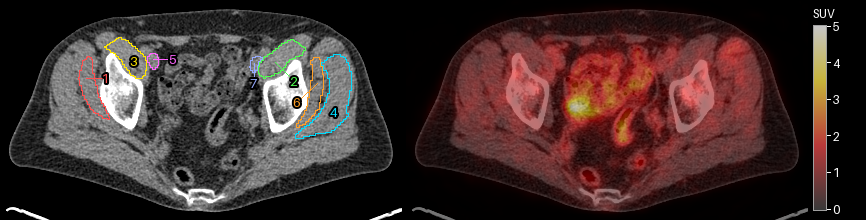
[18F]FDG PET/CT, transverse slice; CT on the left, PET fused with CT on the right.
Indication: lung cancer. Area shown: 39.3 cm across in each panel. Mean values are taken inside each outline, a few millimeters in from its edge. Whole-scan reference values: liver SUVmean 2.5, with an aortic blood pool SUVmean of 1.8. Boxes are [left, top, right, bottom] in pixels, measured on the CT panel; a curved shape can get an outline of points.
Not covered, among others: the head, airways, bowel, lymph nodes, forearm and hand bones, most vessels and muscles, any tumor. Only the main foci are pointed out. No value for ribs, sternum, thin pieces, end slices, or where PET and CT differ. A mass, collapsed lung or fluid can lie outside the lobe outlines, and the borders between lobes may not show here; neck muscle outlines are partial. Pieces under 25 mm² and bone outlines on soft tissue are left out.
Pelvis.
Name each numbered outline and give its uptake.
1: right gluteus minimus, mean SUV 1.1
2: left iliopsoas muscle, mean SUV 0.9
3: right iliopsoas muscle, mean SUV 1.0
4: left gluteus medius, mean SUV 1.1
5: right external iliac or femoral vein
6: left gluteus minimus, mean SUV 1.1
7: left external iliac or femoral vein
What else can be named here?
Left external iliac or femoral artery: [259, 46, 269, 56]
Right external iliac artery: [139, 45, 149, 55]
Left gluteus maximus: outline 347,117 354,123 355,131 355,146 349,152 312,162 255,189 244,187 244,179 253,168 293,143 328,136; mean SUV 0.6
Right gluteus maximus: outline 53,111 78,130 117,140 148,160 168,183 169,192 155,189 94,159 53,146 49,138; mean SUV 0.7
Right gluteus medius: [52, 56, 88, 125]; mean SUV 0.9
Left iliac bone and acetabulum: [263, 60, 308, 132]; mean SUV 1.2
Right iliac bone and acetabulum: [101, 54, 142, 129]; mean SUV 1.2
Coccyx or lowest sacrum: [173, 188, 223, 202]
There is also increased uptake at [163, 102, 179, 112] (SUV up to 4.8 here).